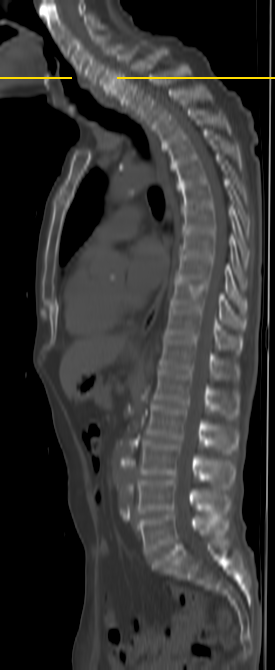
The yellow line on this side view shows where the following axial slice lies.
The line crosses the C6 vertebral body.
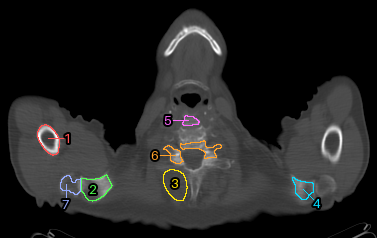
Axial CT, bone window.
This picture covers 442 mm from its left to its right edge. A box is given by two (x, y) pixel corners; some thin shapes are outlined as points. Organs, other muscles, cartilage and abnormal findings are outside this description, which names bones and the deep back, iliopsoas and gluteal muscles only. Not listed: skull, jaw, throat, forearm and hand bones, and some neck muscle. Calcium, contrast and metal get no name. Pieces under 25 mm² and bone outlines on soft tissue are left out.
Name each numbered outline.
1: right humerus
2: right clavicle
3: right deep back muscles
4: left clavicle
5: C5 vertebra
6: C7 vertebra
7: right scapula
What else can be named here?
C6 vertebra: (175, 126)-(209, 143)
Part of T1: outline (208, 158) (225, 158) (229, 167) (207, 169) (194, 199) (191, 198) (191, 186) (183, 164) (176, 164) (169, 170) (157, 168) (160, 164) (173, 166) (172, 162) (183, 162) (188, 169) (194, 170)
Left humerus: (321, 124)-(342, 163)
Left scapula: (326, 176)-(334, 188) and (314, 184)-(322, 193)
Left deep back muscles: (201, 172)-(222, 200)